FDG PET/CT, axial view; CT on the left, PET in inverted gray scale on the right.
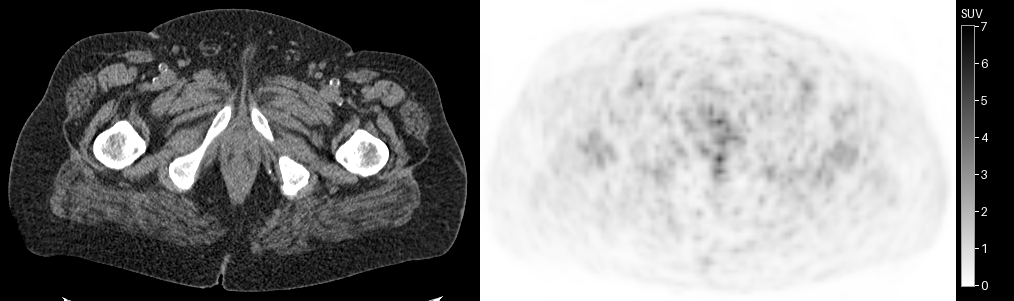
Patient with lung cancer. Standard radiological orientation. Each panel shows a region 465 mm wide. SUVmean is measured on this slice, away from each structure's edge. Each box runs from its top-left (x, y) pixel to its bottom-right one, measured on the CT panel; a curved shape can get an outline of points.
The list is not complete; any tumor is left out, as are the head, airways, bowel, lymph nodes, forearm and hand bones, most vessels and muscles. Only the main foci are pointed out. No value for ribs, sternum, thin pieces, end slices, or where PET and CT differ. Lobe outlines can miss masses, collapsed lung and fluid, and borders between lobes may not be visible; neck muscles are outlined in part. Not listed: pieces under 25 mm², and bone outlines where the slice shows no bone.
The slice passes through the pelvis.
| Structure | Location | Uptake |
|---|---|---|
| left gluteus maximus | (254, 188) to (409, 253) | SUVmean about 0.7 |
| right gluteus maximus | (59, 175) to (216, 244) | SUVmean about 0.7 |
| left iliopsoas | (350, 120) to (358, 130) | - |
| right iliopsoas | (131, 112) to (135, 121) | - |
| left ischium | (279, 155) to (309, 196) | SUVmean about 1.5 |
| left inferior pubic (ischiopubic) ramus | (251, 106) to (273, 144) | SUVmean about 1.4 |
| right inferior pubic (ischiopubic) ramus and ischium | outline (225, 106) (230, 106) (229, 121) (204, 151) (192, 184) (186, 190) (180, 190) (171, 179) (171, 163) (202, 145) (216, 115) | SUVmean about 1.6 |
| left femur | (335, 130) to (388, 175) | SUVmean about 1.6 |
| right femur | (94, 121) to (145, 168) | SUVmean about 1.6 |